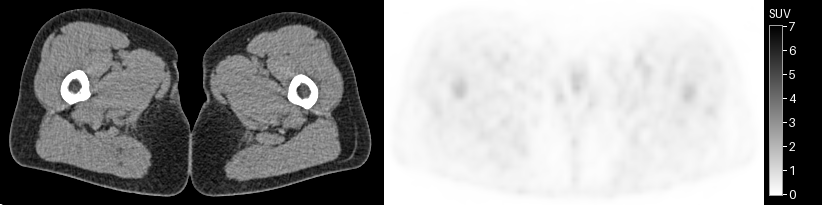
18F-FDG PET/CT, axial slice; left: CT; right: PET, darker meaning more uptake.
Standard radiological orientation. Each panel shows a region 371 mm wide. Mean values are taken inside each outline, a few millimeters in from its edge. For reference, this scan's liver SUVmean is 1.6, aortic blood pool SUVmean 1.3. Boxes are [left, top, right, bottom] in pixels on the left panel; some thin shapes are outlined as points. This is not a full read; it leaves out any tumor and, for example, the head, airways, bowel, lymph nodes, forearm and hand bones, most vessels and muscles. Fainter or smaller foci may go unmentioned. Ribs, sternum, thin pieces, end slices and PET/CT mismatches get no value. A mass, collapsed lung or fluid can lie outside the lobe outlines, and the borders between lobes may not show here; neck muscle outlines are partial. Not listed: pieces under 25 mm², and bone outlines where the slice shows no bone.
Upper thighs.
| Structure | Location | Uptake |
|---|---|---|
| left gluteus maximus | [229, 120, 335, 179] | SUVmean 0.4 |
| right gluteus maximus | [42, 118, 148, 174] | SUVmean 0.4 |
| left femur | [287, 75, 317, 109] | SUVmean 1.0 |
| right femur | [61, 70, 90, 104] | SUVmean 1.1 |